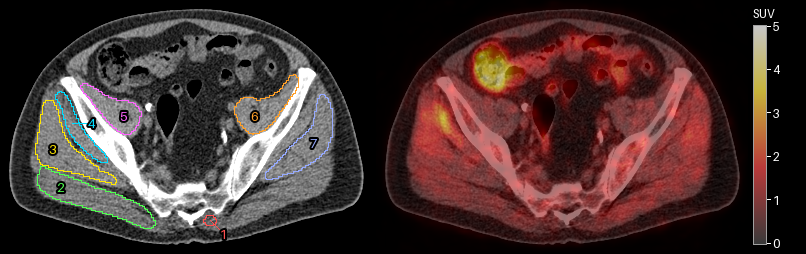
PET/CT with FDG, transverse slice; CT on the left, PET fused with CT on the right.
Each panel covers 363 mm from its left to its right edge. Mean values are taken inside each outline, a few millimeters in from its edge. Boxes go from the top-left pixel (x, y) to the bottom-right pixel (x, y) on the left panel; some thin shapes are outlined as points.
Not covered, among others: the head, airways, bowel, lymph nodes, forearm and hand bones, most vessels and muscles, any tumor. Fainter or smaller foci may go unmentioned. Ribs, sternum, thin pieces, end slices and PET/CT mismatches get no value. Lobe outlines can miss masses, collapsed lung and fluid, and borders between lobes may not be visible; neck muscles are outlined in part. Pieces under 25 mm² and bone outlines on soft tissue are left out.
The slice passes through the pelvis.
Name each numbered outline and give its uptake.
1: left deep back muscles
2: right gluteus maximus, SUVmean 1.0
3: right gluteus medius, SUVmean 1.5
4: right gluteus minimus, SUVmean 2.0
5: right iliopsoas, SUVmean 0.8
6: left iliopsoas, SUVmean 0.9
7: left gluteus medius, SUVmean 1.3
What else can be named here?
Left iliac artery: (228, 103) to (233, 110)
Right iliac artery: (145, 103) to (150, 110)
Left iliac vein: (225, 118) to (233, 128)
Right iliac vein: (142, 114) to (151, 125)
Right deep back muscles: (169, 217) to (184, 225)
Left gluteus maximus: outline (322, 163) (330, 169) (330, 176) (321, 190) (271, 208) (242, 224) (229, 222) (229, 215) (252, 197) (277, 183) (307, 174); SUVmean 1.2
Left gluteus minimus: outline (311, 86) (315, 86) (318, 97) (307, 127) (295, 141) (277, 150) (277, 143) (296, 121); SUVmean 1.2
Left ilium: outline (300, 68) (312, 69) (315, 76) (302, 98) (295, 121) (268, 154) (255, 179) (238, 199) (234, 199) (232, 174) (237, 154) (249, 138) (265, 131) (282, 113) (299, 87); SUVmean 1.3
Right ilium: outline (65, 77) (73, 78) (102, 119) (127, 138) (135, 164) (141, 168) (139, 176) (147, 188) (145, 193) (137, 191) (128, 175) (89, 136) (71, 94) (62, 84); SUVmean 1.2
Sacrum: outline (234, 155) (231, 198) (219, 213) (206, 208) (189, 224) (173, 205) (170, 213) (159, 216) (146, 198) (149, 185) (156, 186) (165, 194) (173, 194) (177, 186) (188, 183) (202, 183) (206, 191) (216, 191) (222, 187); SUVmean 1.1
Further areas of uptake in the abdomen or pelvis: (105, 72) to (126, 85) and (119, 61) to (124, 66); highest among them: peak SUV 4.5 in this picture.